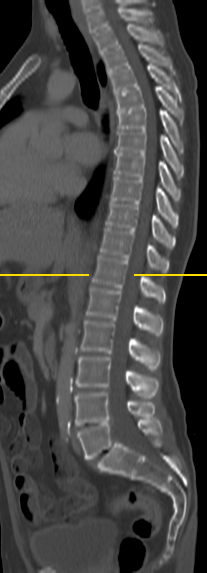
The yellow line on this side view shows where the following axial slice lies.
The line crosses the T12 vertebral body.
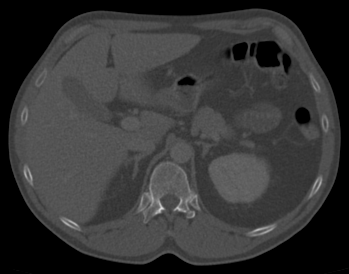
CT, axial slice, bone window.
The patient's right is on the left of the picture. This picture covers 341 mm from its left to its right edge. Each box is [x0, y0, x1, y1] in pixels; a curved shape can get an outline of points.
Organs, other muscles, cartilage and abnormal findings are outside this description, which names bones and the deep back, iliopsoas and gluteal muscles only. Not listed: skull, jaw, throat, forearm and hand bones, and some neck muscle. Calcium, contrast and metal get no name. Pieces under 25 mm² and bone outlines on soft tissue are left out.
[{"structure": "T12 vertebra", "location": "[143, 162, 195, 221]"}, {"structure": "left 8th rib", "location": "[310, 76, 319, 92]"}, {"structure": "left 9th rib", "location": "[322, 116, 327, 132]"}, {"structure": "left 10th rib", "location": "[308, 176, 321, 198]"}, {"structure": "left 11th rib", "location": "[246, 225, 275, 235]"}, {"structure": "left 12th rib", "location": "[190, 195, 199, 209]"}, {"structure": "right 8th rib", "location": "[36, 70, 45, 86]"}, {"structure": "right 9th rib", "location": "[22, 107, 27, 124]"}, {"structure": "right 10th rib", "location": "[23, 165, 33, 186]"}, {"structure": "right 11th rib", "location": "[62, 218, 81, 231]"}, {"structure": "right 12th rib", "location": "[137, 194, 148, 211]"}, {"structure": "left deep back muscles", "location": "[177, 218, 241, 254]"}, {"structure": "right deep back muscles", "location": "[94, 219, 164, 251]"}]